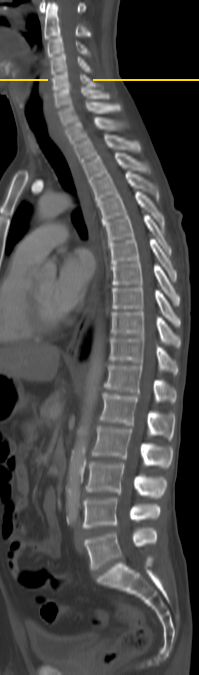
Sagittal CT along the spine; the yellow line, broken over the vertebra, marks the level of the next picture.
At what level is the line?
The slice is at C5.
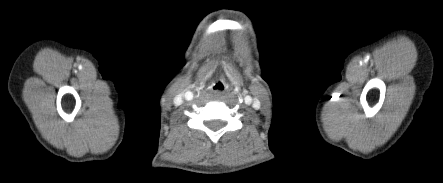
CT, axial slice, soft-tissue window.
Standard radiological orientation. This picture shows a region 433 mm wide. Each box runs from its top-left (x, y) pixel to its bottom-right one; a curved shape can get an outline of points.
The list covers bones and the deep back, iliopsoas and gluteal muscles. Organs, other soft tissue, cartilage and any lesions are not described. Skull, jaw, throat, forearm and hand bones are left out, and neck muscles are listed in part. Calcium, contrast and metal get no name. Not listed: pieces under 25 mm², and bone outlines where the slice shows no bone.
On this slice:
C5 vertebra: (185, 101) to (241, 142)
Left humerus: (361, 78) to (385, 117)
Right humerus: (57, 86) to (80, 121)